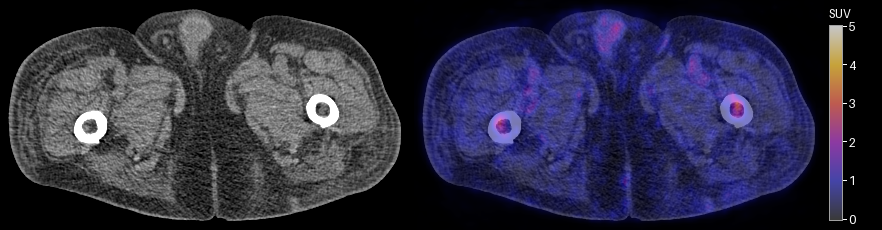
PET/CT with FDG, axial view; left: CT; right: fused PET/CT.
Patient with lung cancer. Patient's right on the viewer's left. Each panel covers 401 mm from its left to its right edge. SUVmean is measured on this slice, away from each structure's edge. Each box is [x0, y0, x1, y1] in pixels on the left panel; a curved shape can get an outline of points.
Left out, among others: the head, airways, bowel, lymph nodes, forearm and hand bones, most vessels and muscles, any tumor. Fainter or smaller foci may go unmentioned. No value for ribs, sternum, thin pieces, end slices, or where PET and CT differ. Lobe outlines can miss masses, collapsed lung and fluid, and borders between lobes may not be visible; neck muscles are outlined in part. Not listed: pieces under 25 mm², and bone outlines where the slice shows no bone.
Upper thighs.
Anatomy and uptake:
Left gluteus maximus: [291, 141, 343, 182]; SUVmean about 0.7
Right gluteus maximus: [86, 154, 169, 197]; SUVmean about 0.5
Left femur: [306, 94, 338, 127]; SUVmean about 1.5
Right femur: [74, 110, 106, 143]; SUVmean about 1.3